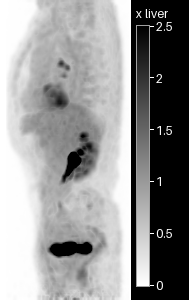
FDG PET of the trunk, maximum intensity projection, seen from the left side, shoulders to thighs, in inverted gray scale.
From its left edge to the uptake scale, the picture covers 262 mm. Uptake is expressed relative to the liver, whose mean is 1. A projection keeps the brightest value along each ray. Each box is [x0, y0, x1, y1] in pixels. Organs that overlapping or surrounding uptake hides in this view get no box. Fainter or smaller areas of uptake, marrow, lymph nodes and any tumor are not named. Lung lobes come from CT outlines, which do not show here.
Organs that stand out:
- Heart: [22, 69, 76, 118]; peak uptake 2.3 times the liver's mean
- Liver: [19, 95, 102, 178]; projected value about 1.1 x the liver's mean
- Urinary bladder: [47, 239, 92, 258]; peak above 2.5 times the liver's mean, the top of the scale
- Kidney region: [67, 127, 99, 183]; peak above 2.5 times the liver's mean, the top of the scale
Focal uptake at the level of the chest, at [57, 59, 65, 68]: peak uptake 2.0 times the liver's mean.